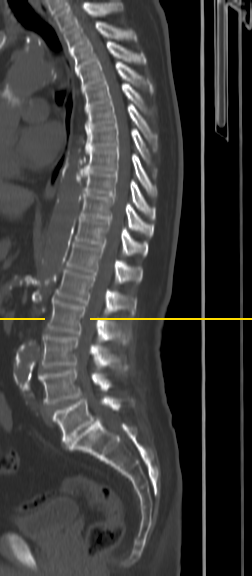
Sagittal CT along the spine; the yellow line, broken over the vertebra, marks the level of the next picture.
The slice is at L2.
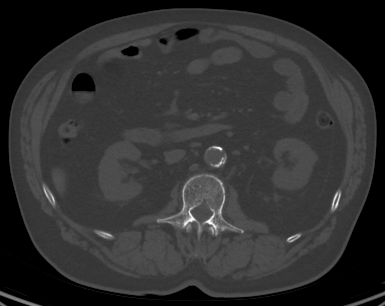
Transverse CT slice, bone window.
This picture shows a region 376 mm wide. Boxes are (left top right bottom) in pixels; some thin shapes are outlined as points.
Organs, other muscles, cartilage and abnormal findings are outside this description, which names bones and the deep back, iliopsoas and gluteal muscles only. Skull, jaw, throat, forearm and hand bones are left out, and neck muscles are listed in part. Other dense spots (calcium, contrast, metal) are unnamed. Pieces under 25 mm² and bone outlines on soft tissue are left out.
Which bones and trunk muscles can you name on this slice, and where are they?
Structures:
- Part of L1: (208 227 213 234)
- L2 vertebra: outline 202,174 214,176 222,183 221,216 242,232 225,229 216,234 215,229 205,223 213,213 202,204 190,210 195,221 181,229 166,221 158,221 181,211 185,183
- Left 11th rib: (331 190 340 211)
- Left 12th rib: (287 234 300 242)
- Right 11th rib: (43 185 54 206)
- Right 12th rib: (95 231 112 238)
- Left deep back muscles: (205 232 279 275)
- Right deep back muscles: (116 228 191 272)
- Left psoas: (228 192 240 217)
- Right psoas: (168 190 175 210)